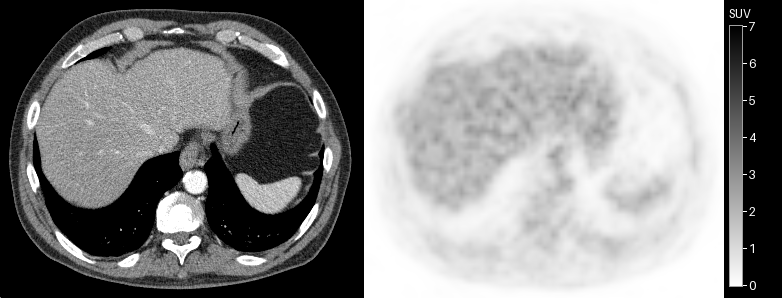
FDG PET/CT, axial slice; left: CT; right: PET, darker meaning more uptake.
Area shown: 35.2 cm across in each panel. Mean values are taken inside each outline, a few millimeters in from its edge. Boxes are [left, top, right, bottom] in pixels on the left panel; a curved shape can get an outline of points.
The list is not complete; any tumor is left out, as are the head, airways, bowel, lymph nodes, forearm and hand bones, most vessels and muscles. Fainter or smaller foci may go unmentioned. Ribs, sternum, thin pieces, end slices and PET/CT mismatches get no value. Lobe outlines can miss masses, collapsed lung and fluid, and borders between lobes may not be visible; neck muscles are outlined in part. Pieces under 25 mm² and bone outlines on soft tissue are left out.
Lower chest and upper abdomen.
Liver [36, 47, 229, 206]: mean SUV 2.0. Lower lobe of the left lung, [204, 143, 322, 251], mean SUV 0.7. The lower lobe of the right lung is at outline 35,141 43,177 58,197 81,209 109,206 126,191 146,161 167,153 177,152 180,177 160,195 154,207 151,228 137,248 119,256 96,256 75,245 53,220 33,163, mean SUV 0.5. The middle lobe of the right lung is at [87, 49, 106, 57]. Spleen [237, 173, 300, 212]: mean SUV 1.4. Stomach with its contents [221, 110, 251, 154]: mean SUV 2.2. The aorta is at [183, 170, 206, 192], mean SUV 1.8. The IVC is at [153, 143, 172, 154]. Left paraspinal muscles [187, 250, 239, 273]: mean SUV 0.7. The right paraspinal muscles are at [133, 254, 177, 274], mean SUV 0.8. Vertebra at [157, 193, 199, 233] and outline 197,240 199,240 199,245 187,251 182,262 174,251 164,248 163,245 163,243 171,243 177,246 185,246. Right ribs at [63, 46, 85, 68] and [27, 103, 39, 128] and [27, 166, 39, 192] and [56, 234, 92, 263] and [120, 254, 137, 265]. Left ribs: [264, 43, 288, 66] and [314, 92, 325, 117] and [323, 149, 331, 171] and [295, 206, 317, 239] and [237, 255, 262, 263].